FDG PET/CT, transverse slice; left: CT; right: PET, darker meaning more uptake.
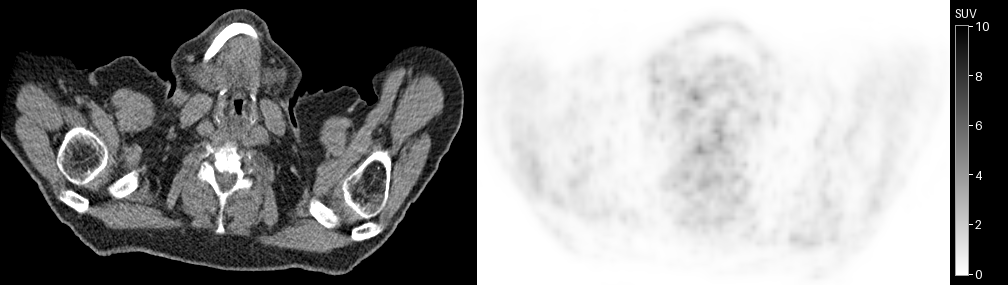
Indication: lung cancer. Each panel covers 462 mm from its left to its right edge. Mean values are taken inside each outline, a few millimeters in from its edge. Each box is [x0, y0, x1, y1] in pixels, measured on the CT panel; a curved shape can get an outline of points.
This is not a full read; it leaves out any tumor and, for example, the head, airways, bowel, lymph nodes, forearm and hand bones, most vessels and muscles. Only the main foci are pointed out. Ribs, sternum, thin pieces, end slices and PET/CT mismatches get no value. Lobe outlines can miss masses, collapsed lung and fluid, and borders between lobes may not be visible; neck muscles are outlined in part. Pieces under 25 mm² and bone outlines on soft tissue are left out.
Level of the middle cervical spine.
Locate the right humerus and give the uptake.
At [58, 126, 107, 184]; SUVmean 0.7.
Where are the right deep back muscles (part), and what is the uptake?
At [183, 184, 213, 220]; SUVmean 0.9.
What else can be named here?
Cervical vertebrae (parts of three levels): [206, 146, 213, 156] and [215, 147, 239, 166] and [215, 161, 243, 180] and outline 203,163 207,163 213,170 214,182 222,196 225,197 222,203 220,195 217,194 212,184 207,179 201,179 198,176 and [234, 180, 251, 189] and [218, 224, 222, 231]; SUVmean 2.5
Right scapula: [61, 190, 87, 211]; SUVmean 1.2
Left humerus: [343, 149, 390, 218]; SUVmean 0.5
Left clavicle: [310, 201, 340, 227]; SUVmean 0.7
Left deep back muscles (part): [228, 193, 256, 229]; SUVmean 1.4
Right clavicle: [107, 173, 136, 197]; SUVmean 0.4
Left scapula: [352, 220, 380, 239]; SUVmean 0.7